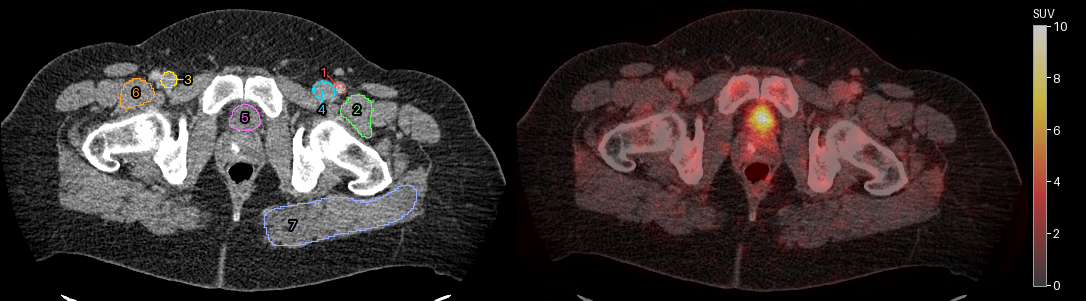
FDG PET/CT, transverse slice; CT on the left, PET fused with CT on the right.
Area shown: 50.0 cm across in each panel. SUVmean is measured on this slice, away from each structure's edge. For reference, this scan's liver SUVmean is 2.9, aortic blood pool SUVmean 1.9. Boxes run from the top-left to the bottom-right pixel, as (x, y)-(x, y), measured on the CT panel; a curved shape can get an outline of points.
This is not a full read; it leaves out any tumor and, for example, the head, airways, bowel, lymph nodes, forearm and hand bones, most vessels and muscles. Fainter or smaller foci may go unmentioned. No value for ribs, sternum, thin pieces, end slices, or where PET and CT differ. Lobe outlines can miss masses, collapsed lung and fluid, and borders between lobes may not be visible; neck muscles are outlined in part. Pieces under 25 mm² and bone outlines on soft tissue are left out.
The slice passes through the pelvis.
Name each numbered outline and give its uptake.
1: left femoral artery
2: left iliopsoas muscle, mean SUV 0.9
3: right femoral vein, mean SUV 1.0, well below the liver
4: left femoral vein, mean SUV 1.9, below the liver
5: bladder, peak above the display maximum of SUV 10
6: right iliopsoas muscle, mean SUV 0.9
7: left gluteus maximus, mean SUV 0.7
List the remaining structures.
Right femoral artery: (151, 71)-(159, 79)
Right gluteus maximus: (64, 163)-(203, 231); mean SUV 0.6
Left acetabulum and ischium: (292, 128)-(323, 192); mean SUV 1.6
Left pubis: (244, 76)-(281, 116); mean SUV 2.4
Right acetabulum and ischium: (155, 117)-(186, 184); mean SUV 1.8
Right pubis: (202, 74)-(241, 113); mean SUV 2.5
Coccyx or lowest sacrum: (233, 214)-(238, 221)
Left femur: (309, 120)-(390, 194); mean SUV 1.0
Right femur: (83, 111)-(170, 171); mean SUV 0.9